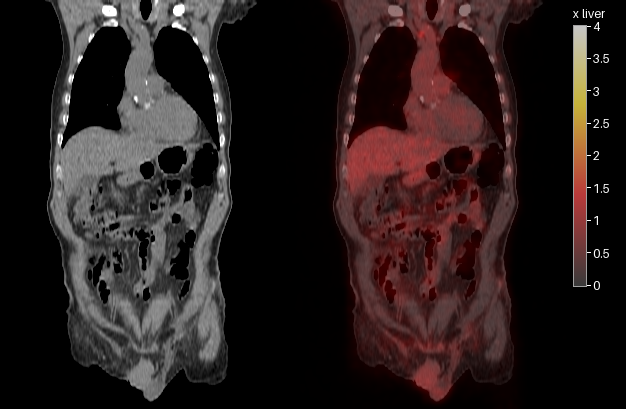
[18F]FDG PET/CT, coronal slice; CT on the left, PET fused with CT on the right.
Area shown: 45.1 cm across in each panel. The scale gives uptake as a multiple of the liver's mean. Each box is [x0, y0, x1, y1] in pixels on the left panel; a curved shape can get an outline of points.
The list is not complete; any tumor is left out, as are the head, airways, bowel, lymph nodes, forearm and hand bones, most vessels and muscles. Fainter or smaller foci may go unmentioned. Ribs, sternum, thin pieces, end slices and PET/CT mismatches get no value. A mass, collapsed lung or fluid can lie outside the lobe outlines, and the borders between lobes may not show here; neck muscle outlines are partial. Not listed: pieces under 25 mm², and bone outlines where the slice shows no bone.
The plane lies in the front part of the trunk.
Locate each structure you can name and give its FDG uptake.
Gallbladder [74, 175, 99, 196]: mean uptake 0.6 times the liver's. Liver, [61, 125, 172, 196], mean uptake on this slice 1.0 times the whole liver's mean. Right lower lobe at [62, 128, 73, 146]. Right middle lobe [67, 84, 121, 130]: mean uptake 0.2 times the liver's. The left upper lobe is at [155, 28, 219, 146], mean uptake 0.2 times the liver's. The right upper lobe is at [73, 28, 129, 90], mean uptake 0.2 times the liver's. Pancreas: [136, 184, 145, 196]. Stomach, [118, 144, 193, 186], mean uptake 0.4 times the liver's. The left thyroid lobe is at [148, 3, 159, 24]. Right thyroid lobe: [133, 0, 141, 21]. The myocardium is at outline 162,94 175,94 176,97 183,97 194,109 197,119 196,130 189,139 166,139 165,136 158,133 155,125 152,124 149,109 155,102 156,97 161,97, mean uptake 0.5 times the liver's. The right atrium is at [116, 91, 137, 130], mean uptake 0.7 times the liver's. Left ventricle [160, 100, 192, 136]: mean uptake 0.7 times the liver's. Right ventricle [130, 109, 165, 139]: mean uptake 0.7 times the liver's. Aorta, [125, 47, 152, 102], mean uptake 0.8 times the liver's. Pulmonary artery [147, 75, 162, 93]: mean uptake 0.8 times the liver's. Left iliopsoas at [201, 306, 208, 339]. Left clavicle: [174, 6, 184, 15]. The right clavicle is at [103, 6, 115, 15]. Right ribs: [105, 22, 116, 27] and [89, 34, 93, 43] and [78, 56, 82, 61] and [69, 75, 73, 83] and [66, 94, 69, 102] and [64, 116, 67, 124] and [58, 134, 61, 146] and [56, 165, 59, 171]. Left ribs at [172, 22, 184, 30] and [193, 37, 197, 43] and [203, 56, 207, 61] and [209, 75, 213, 80] and [214, 94, 217, 102] and [217, 116, 220, 124] and [220, 134, 223, 146] and [220, 165, 224, 171].